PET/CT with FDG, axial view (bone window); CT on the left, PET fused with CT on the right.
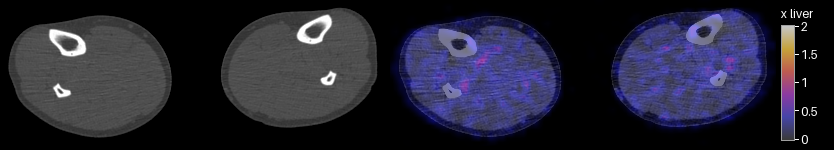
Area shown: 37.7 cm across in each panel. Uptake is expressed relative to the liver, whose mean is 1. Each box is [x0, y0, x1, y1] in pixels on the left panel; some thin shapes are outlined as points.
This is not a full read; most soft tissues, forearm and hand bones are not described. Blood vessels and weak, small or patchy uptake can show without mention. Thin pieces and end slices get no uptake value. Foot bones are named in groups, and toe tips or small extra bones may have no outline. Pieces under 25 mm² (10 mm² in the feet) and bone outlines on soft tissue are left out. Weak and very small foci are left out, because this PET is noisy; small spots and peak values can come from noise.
The slice passes through the lower legs.
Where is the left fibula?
At [320, 71, 336, 85].
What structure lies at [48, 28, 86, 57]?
Right tibia, mean uptake 0.1 times the liver's.
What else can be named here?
Right fibula: [53, 83, 70, 98]
Left tibia: [296, 14, 332, 45]; mean uptake 0.2 times the liver's